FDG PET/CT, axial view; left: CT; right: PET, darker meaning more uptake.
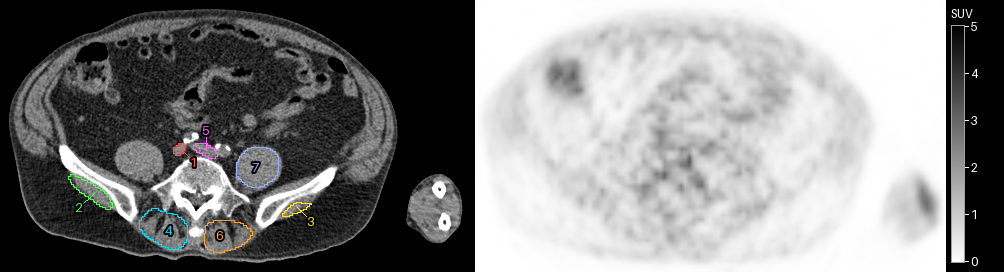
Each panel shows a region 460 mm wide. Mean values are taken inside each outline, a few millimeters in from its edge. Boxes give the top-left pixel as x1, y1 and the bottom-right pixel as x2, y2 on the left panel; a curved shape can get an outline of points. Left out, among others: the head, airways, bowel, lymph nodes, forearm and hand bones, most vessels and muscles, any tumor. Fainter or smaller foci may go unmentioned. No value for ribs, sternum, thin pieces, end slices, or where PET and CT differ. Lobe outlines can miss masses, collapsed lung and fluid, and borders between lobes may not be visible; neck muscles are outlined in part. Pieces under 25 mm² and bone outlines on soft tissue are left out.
Level of the iliac crests.
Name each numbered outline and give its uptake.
1: right common iliac vein
2: right gluteus medius, mean SUV 0.8
3: left gluteus medius
4: right paraspinal muscles, mean SUV 0.8
5: left common iliac vein
6: left paraspinal muscles, mean SUV 0.7
7: left psoas muscle, mean SUV 1.1
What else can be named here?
Left common iliac artery: x1=216 y1=145 x2=232 y2=156
Right common iliac artery: x1=182 y1=131 x2=197 y2=142
Right psoas muscle: x1=116 y1=140 x2=161 y2=176; mean SUV 0.8
Right iliacus muscle: x1=88 y1=162 x2=121 y2=181
Left iliac bone: outline 330,167 335,167 335,172 329,184 317,192 293,199 274,221 261,229 258,226 256,213 265,197 303,187; mean SUV 0.9
Right iliac bone: outline 62,143 85,167 133,191 137,213 132,221 118,212 113,199 101,187 65,166 59,153; mean SUV 0.9
Vertebrae (parts of two levels): x1=153 y1=157 x2=247 y2=219 and x1=190 y1=231 x2=197 y2=235; mean SUV 1.7